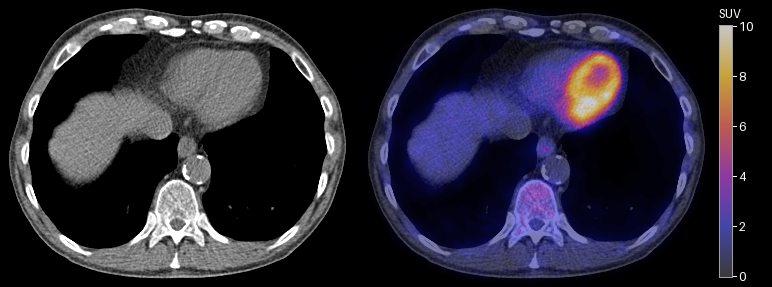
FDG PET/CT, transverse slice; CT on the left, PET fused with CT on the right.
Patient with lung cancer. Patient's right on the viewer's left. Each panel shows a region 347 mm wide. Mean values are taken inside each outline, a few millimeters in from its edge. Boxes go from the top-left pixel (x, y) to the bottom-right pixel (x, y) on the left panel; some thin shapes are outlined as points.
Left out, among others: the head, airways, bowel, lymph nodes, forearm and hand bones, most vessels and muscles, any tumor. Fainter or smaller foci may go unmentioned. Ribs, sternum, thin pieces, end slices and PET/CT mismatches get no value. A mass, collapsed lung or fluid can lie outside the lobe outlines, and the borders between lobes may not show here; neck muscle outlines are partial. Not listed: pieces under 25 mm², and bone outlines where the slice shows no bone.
Lower chest and upper abdomen.
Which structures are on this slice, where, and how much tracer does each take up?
Structures:
Liver: (49, 96) to (151, 178); SUVmean about 1.9
Left lower lobe: (203, 111) to (325, 239); SUVmean about 0.3
Right lower lobe: (29, 102) to (177, 247); SUVmean about 0.5
Right middle lobe: outline (129, 34) (145, 37) (145, 41) (120, 60) (108, 87) (86, 91) (50, 115) (34, 121) (44, 91) (64, 63) (91, 40); SUVmean about 0.3
Left upper lobe: (254, 48) to (327, 121); SUVmean about 0.4
Myocardium: (198, 52) to (264, 127); SUVmean about 6.4
Left ventricle: (218, 59) to (257, 108); SUVmean about 6.7
Right ventricle: (165, 48) to (234, 104); SUVmean about 2.1
Aorta: (183, 157) to (211, 182); SUVmean about 1.1
Inferior vena cava: (138, 109) to (171, 139); SUVmean about 1.1
Left deep back muscles: (181, 242) to (248, 267); SUVmean about 1.0
Right deep back muscles: (114, 242) to (171, 265); SUVmean about 0.9
Vertebrae (parts of two levels): (149, 180) to (204, 245) and (171, 253) to (179, 267); SUVmean about 2.7
Right ribs: (54, 49) to (70, 68) and (29, 96) to (39, 116) and (21, 143) to (28, 164) and (26, 185) to (37, 208) and (133, 213) to (155, 241) and (60, 236) to (91, 255)
Left ribs: (292, 56) to (313, 81) and (322, 97) to (331, 116) and (325, 134) to (333, 153) and (317, 174) to (325, 198) and (199, 214) to (225, 241) and (268, 226) to (296, 248)